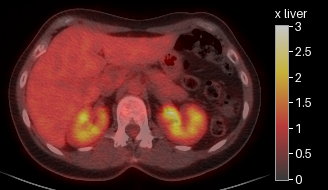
[18F]FDG PET/CT, transverse slice; fused image.
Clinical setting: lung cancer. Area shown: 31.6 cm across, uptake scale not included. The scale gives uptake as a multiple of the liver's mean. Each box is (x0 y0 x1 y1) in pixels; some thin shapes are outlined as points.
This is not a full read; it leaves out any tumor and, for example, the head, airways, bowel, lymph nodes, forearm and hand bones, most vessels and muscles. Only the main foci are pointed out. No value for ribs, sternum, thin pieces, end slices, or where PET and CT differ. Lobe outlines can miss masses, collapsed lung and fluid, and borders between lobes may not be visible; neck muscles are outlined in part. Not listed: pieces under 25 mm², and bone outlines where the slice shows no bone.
Abdomen.
The left kidney is at (157 104 206 144), about 1.6 x liver. Right kidney (67 106 107 145): about 1.7 x liver. Liver (26 24 177 147): mean uptake on this slice 1.0 times the whole liver's mean. Pancreas, (147 69 186 99), about 0.8 x liver. Stomach with its contents (160 51 182 78): about 0.7 x liver. The aorta is at (126 78 143 94), about 0.8 x liver. IVC: (101 82 118 96). Portal or splenic vein: (105 72 115 77). Left paraspinal muscles (140 142 187 167): about 0.3 x liver. The right paraspinal muscles are at (76 143 128 166), about 0.5 x liver. Vertebra, (110 97 152 147), about 0.9 x liver. The right ribs are at (34 52 40 56) and (20 72 26 87) and (23 110 29 127) and (47 144 61 154) and (79 147 90 150). Left ribs at (228 51 237 62) and (241 72 247 84) and (243 103 247 118) and (210 140 225 151) and (176 146 189 150).
Increased uptake in or close to the left kidney lies at (164 109 179 132) and (195 115 198 119); highest among them: up to 2.7 x liver. Increased uptake in or close to the right kidney lies at (80 114 86 121); up to 2.4 x liver.